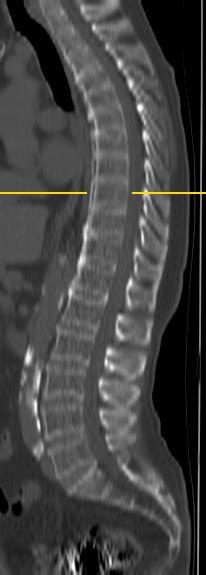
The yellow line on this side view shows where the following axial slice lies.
The line crosses the T9 vertebral body.
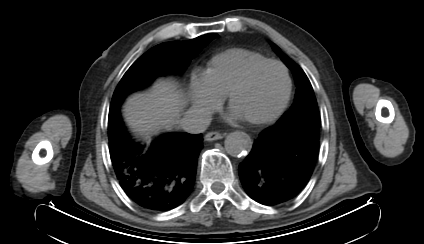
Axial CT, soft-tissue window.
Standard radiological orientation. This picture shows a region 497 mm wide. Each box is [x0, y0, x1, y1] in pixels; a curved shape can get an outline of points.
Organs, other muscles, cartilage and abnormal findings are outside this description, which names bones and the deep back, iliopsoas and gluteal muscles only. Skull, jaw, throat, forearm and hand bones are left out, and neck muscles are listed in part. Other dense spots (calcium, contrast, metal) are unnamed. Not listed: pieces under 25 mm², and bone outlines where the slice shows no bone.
| Structure | Location |
|---|---|
| part of T8 | [214, 201, 223, 210] |
| T9 | [191, 149, 245, 211] |
| left rib 5 | [302, 65, 318, 90] |
| left rib 6 | [321, 108, 327, 128] |
| left rib 7 | [319, 142, 327, 164] |
| left rib 8 | [291, 180, 314, 209] |
| left rib 9 | [244, 197, 274, 214] |
| right rib 5 | [118, 55, 135, 78] |
| right rib 6 | [101, 103, 107, 127] |
| right rib 7 | [102, 144, 110, 169] |
| right rib 8 | [113, 183, 133, 210] |
| right rib 9 | [157, 205, 183, 219] |
| sternum | [190, 21, 224, 36] |
| left humerus | [375, 100, 393, 122] |
| right humerus | [32, 140, 52, 164] |
| left paraspinal muscles | [223, 204, 253, 221] |
| right paraspinal muscles | [185, 205, 214, 222] |